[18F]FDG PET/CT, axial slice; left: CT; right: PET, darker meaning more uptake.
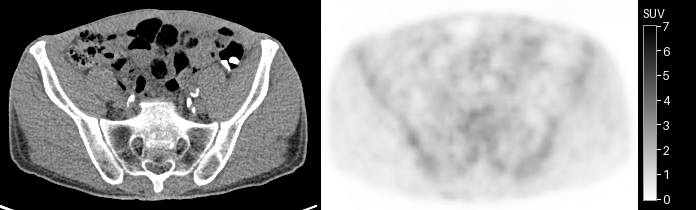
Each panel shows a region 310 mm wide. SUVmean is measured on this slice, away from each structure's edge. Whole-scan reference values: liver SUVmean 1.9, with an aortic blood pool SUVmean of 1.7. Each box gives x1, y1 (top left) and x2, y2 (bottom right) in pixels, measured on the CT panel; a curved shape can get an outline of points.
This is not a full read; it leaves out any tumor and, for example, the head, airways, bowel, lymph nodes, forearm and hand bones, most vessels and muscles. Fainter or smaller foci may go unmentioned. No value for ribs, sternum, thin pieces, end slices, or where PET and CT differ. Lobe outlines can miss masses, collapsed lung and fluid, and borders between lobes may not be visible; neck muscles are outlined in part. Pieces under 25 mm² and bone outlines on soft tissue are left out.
The slice passes through the pelvis.
Left iliac artery: x1=191 y1=89 x2=199 y2=95. Right iliac artery: x1=112 y1=90 x2=120 y2=97. Left iliac vein at x1=194 y1=99 x2=205 y2=112. Right iliac vein at x1=114 y1=96 x2=125 y2=108. Left deep back muscles x1=166 y1=178 x2=190 y2=192: SUVmean 0.9. Right deep back muscles x1=126 y1=176 x2=151 y2=194: SUVmean 0.9. Left gluteus maximus x1=220 y1=144 x2=283 y2=183: SUVmean 0.7. Right gluteus maximus x1=29 y1=138 x2=100 y2=185: SUVmean 0.7. The left gluteus medius is at x1=234 y1=70 x2=297 y2=157, SUVmean 0.9. Right gluteus medius outline 18,78 23,79 28,91 47,112 77,133 83,144 83,154 67,151 54,141 24,129 14,101 14,82: SUVmean 0.7. Left gluteus minimus outline 277,55 282,61 279,91 270,105 249,121 249,116 268,91 272,59: SUVmean 1.2. Right gluteus minimus outline 29,61 36,66 43,91 68,120 47,109 35,98 27,80: SUVmean 0.9. Left iliopsoas x1=198 y1=49 x2=262 y2=118: SUVmean 1.1. Right iliopsoas x1=54 y1=58 x2=116 y2=114: SUVmean 1.1. The left ilium is at outline 268,38 277,43 278,48 270,61 266,96 241,124 223,168 214,179 199,185 195,172 215,146 221,124 242,107 250,94 261,67 262,40, SUVmean 1.9. Right ilium, outline 36,42 43,42 61,90 82,112 97,120 101,140 120,172 120,182 110,183 101,176 90,159 75,120 50,99 38,61 30,53, SUVmean 1.9. Sacrum x1=99 y1=103 x2=217 y2=191: SUVmean 1.9.